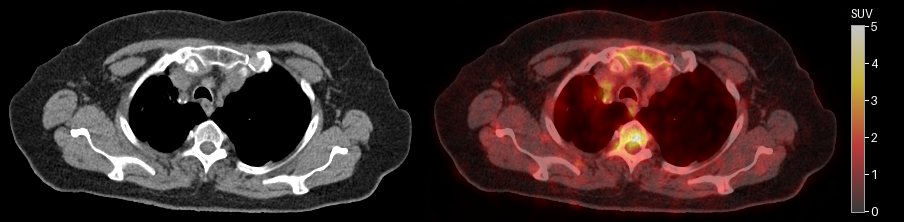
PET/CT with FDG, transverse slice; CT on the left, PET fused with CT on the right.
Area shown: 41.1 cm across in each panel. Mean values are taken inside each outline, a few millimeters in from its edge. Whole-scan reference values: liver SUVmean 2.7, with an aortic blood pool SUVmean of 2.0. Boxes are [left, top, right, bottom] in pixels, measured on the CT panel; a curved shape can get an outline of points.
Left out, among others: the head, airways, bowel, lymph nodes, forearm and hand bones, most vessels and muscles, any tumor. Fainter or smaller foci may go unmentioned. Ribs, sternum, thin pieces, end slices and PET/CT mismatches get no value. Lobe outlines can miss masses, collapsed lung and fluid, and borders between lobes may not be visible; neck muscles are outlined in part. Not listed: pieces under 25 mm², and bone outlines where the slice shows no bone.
The slice passes through the chest.
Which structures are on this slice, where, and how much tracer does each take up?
[{"structure": "left upper lobe", "location": "[212, 69, 310, 165]", "uptake": "SUVmean 0.6, well below the liver"}, {"structure": "right upper lobe", "location": "[130, 75, 205, 150]", "uptake": "SUVmean 0.8, well below the liver"}, {"structure": "right thyroid lobe", "location": "[203, 79, 208, 85]"}, {"structure": "left deep back muscles", "location": "[210, 161, 237, 183]", "uptake": "SUVmean 0.8"}, {"structure": "right deep back muscles", "location": "[172, 157, 202, 179]", "uptake": "SUVmean 0.9"}, {"structure": "left clavicle", "location": "[240, 66, 246, 73]"}, {"structure": "right clavicle", "location": "[185, 59, 197, 71]"}, {"structure": "left scapula", "location": "outline 335,146 345,148 346,153 336,153 323,169 309,175 304,180 305,192 297,193 285,182 266,182 280,175 304,175 323,166", "uptake": "SUVmean 1.5"}, {"structure": "right scapula", "location": "outline 79,128 86,129 97,149 111,156 135,157 152,171 129,163 124,167 121,179 111,178 112,163 94,150 85,136 71,134 73,129"}, {"structure": "sternum", "location": "[191, 45, 248, 67]"}, {"structure": "vertebra", "location": "outline 206,121 213,121 219,127 222,134 219,148 225,152 225,156 215,159 206,171 200,158 194,154 178,156 194,145 195,131", "uptake": "SUVmean 3.4"}, {"structure": "right ribs", "location": "outline 166,54 170,55 170,60 165,68 162,71 149,74 130,96 130,92 137,81 and [121, 117, 137, 143]"}, {"structure": "left ribs", "location": "[258, 58, 271, 71] and [301, 81, 314, 100] and [297, 115, 317, 153] and [238, 163, 273, 173]"}]